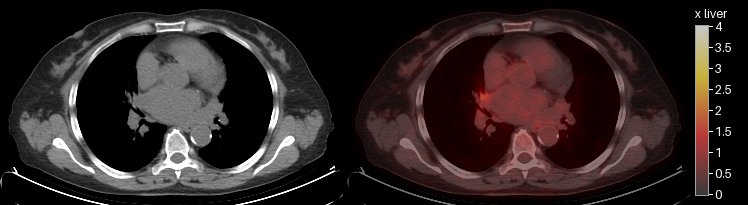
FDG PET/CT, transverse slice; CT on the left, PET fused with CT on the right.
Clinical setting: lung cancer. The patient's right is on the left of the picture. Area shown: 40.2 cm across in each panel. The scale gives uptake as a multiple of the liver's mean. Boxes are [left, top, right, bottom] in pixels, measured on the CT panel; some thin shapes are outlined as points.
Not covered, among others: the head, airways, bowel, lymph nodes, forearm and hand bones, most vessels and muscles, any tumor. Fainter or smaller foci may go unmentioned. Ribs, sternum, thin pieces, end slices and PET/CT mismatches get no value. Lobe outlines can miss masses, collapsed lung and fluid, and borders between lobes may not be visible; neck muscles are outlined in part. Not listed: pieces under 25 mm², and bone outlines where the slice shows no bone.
Chest.
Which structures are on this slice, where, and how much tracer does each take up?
On this slice:
- Lower lobe of the left lung: [199, 109, 271, 168]; about 0.3 x liver
- Lower lobe of the right lung: [77, 87, 159, 170]; about 0.3 x liver
- Middle lobe of the right lung: [77, 36, 154, 105]; about 0.2 x liver
- Upper lobe of the left lung: [210, 34, 271, 113]; about 0.2 x liver
- Upper lobe of the right lung: [77, 100, 83, 108]
- Heart muscle: [194, 64, 222, 88]
- Left atrium: [149, 87, 198, 120]; about 0.8 x liver
- Right atrium: [137, 53, 159, 86]; about 0.7 x liver
- Right ventricle: [166, 41, 210, 71]; about 0.6 x liver
- Aorta: [190, 125, 211, 147] and [162, 64, 184, 83]; about 0.7 x liver
- Left paraspinal muscles: [182, 169, 209, 182]; about 0.4 x liver
- Right paraspinal muscles: [144, 169, 174, 183]; about 0.4 x liver
- Left scapula: [254, 136, 293, 173]
- Right scapula: [53, 138, 93, 172]
- Sternum: [155, 21, 185, 32]
- Vertebrae (parts of two levels): outline 174,130 187,143 186,156 200,164 202,169 197,170 188,165 179,169 167,166 154,174 152,168 167,157 167,136 and [176, 170, 179, 176]; about 0.8 x liver
- Right ribs: [90, 34, 119, 61] and [70, 86, 76, 105] and [71, 118, 82, 140] and outline 94,159 113,170 128,174 131,177 119,178 110,175 96,165 93,161
- Left ribs: [228, 34, 249, 48] and [268, 73, 276, 92] and [269, 108, 277, 129] and outline 263,148 261,155 250,166 239,172 230,173 235,167 247,161
There is a focus of increased uptake in the chest, right of the midline, next to the middle lobe of the right lung (up to 1.7 x liver), at [133, 93, 140, 100].